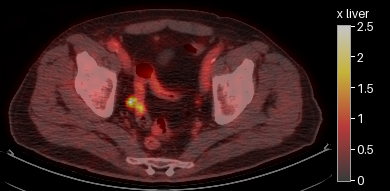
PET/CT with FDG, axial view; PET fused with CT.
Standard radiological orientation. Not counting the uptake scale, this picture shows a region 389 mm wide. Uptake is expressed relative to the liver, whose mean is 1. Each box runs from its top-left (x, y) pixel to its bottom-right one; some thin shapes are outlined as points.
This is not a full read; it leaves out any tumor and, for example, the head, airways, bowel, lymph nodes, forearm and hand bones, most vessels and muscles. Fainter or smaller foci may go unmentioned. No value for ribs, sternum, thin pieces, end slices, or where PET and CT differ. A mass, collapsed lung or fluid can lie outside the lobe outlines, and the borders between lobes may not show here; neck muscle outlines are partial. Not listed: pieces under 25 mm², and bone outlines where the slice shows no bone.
Pelvis.
Structures:
- Left external iliac or femoral artery: (205, 50) to (219, 63)
- Right external iliac or femoral artery: (107, 41) to (119, 51)
- Left external iliac or femoral vein: (199, 61) to (210, 92)
- Right iliac or femoral vein: (118, 49) to (129, 71)
- Left gluteus maximus: outline (291, 121) (294, 121) (292, 131) (275, 144) (249, 150) (206, 168) (198, 165) (207, 153) (237, 137); mean uptake 0.3 times the liver's
- Right gluteus maximus: outline (37, 116) (56, 126) (84, 131) (110, 143) (123, 156) (125, 165) (118, 166) (89, 151) (48, 140) (35, 123); mean uptake 0.3 times the liver's
- Left gluteus medius: (241, 68) to (298, 130); mean uptake 0.3 times the liver's
- Right gluteus medius: (31, 63) to (67, 123); mean uptake 0.3 times the liver's
- Left gluteus minimus: (242, 64) to (272, 119); mean uptake 0.3 times the liver's
- Right gluteus minimus: (58, 58) to (89, 112); mean uptake 0.4 times the liver's
- Left iliopsoas: (212, 45) to (259, 73); mean uptake 0.3 times the liver's
- Right iliopsoas: (75, 38) to (117, 70); mean uptake 0.3 times the liver's
- Left ilium and acetabulum: (213, 59) to (253, 123); mean uptake 0.4 times the liver's
- Right ilium and acetabulum: (75, 52) to (115, 116); mean uptake 0.5 times the liver's
- Sacrum: (126, 157) to (192, 174)
There is increased uptake outside the named organs at (129, 98) to (133, 104) (peak above 2.5 times the liver's mean, the top of the scale).